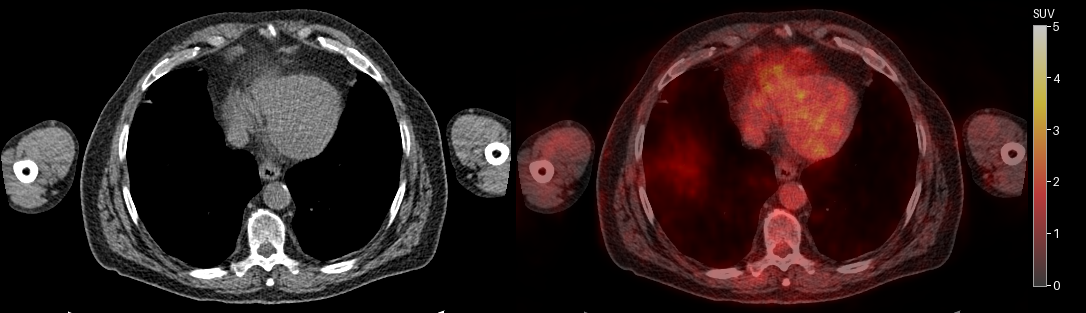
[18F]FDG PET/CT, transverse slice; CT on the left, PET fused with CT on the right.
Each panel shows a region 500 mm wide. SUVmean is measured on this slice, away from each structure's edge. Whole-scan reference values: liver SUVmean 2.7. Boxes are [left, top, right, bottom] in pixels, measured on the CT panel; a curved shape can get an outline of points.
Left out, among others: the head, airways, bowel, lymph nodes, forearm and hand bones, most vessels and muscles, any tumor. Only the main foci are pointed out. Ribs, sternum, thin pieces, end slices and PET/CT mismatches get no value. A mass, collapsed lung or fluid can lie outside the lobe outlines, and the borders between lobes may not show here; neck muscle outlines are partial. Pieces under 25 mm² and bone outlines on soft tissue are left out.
Chest.
| Structure | Location | Uptake |
|---|---|---|
| left lower lobe | [286, 120, 400, 259] | SUVmean 0.3, well below the liver |
| right lower lobe | [127, 104, 260, 267] | SUVmean 0.6, well below the liver |
| right middle lobe | [146, 69, 211, 117] | SUVmean 0.4, well below the liver |
| left upper lobe | [341, 74, 394, 130] | SUVmean 0.3, well below the liver |
| myocardium | outline 323,80 339,87 344,95 344,120 336,139 327,150 311,159 295,160 284,156 269,139 269,120 295,95 | SUVmean 1.6, below the liver |
| right atrium | [223, 94, 260, 134] | SUVmean 1.5, below the liver |
| left ventricle | [277, 89, 336, 148] | SUVmean 1.9, below the liver |
| right ventricle | [246, 72, 322, 119] | SUVmean 1.9, below the liver |
| aorta | [263, 181, 291, 210] | SUVmean 1.6, below the liver |
| inferior vena cava | [226, 129, 248, 148] | - |
| left deep back muscles | [275, 268, 319, 288] | SUVmean 0.9 |
| right deep back muscles | [221, 269, 262, 288] | SUVmean 1.1 |
| left humerus | [485, 142, 508, 165] | SUVmean 0.7 |
| right humerus | [14, 160, 37, 182] | SUVmean 1.0 |
| vertebrae (parts of two levels) | [234, 208, 297, 276] and [266, 278, 273, 285] | SUVmean 1.3 |
| right ribs | outline 169,58 175,61 175,67 171,70 165,69 166,73 161,74 143,90 143,83 147,75 164,59 and [120, 126, 128, 160] and [124, 187, 137, 225] and [192, 268, 227, 277] | - |
| left ribs | outline 351,49 356,50 361,57 364,57 374,67 382,80 375,79 354,65 348,59 348,57 354,57 and [400, 123, 408, 156] and [386, 184, 404, 228] and [320, 261, 351, 273] | - |